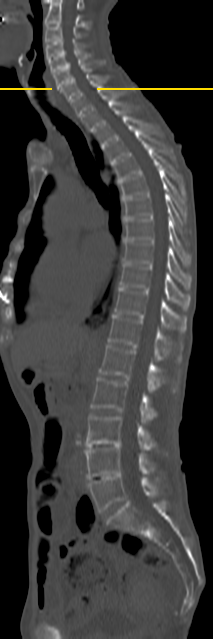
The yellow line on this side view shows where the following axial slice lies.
The line crosses the C7 vertebral body.
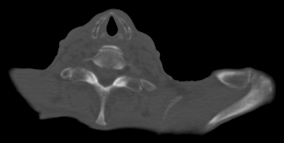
Axial CT, bone window.
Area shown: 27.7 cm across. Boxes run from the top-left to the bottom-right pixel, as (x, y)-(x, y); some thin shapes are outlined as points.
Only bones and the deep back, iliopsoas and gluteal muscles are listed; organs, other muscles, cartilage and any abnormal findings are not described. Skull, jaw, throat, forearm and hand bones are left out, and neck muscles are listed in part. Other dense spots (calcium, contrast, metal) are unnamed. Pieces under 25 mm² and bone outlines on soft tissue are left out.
Part of C6 at (104, 46)-(117, 48). C7 vertebra at outline (104, 47) (112, 51) (118, 49) (122, 57) (139, 72) (136, 73) (127, 63) (121, 68) (113, 68) (96, 65) (92, 60) (84, 61) (95, 56) and (109, 80)-(118, 88). Part of T1: outline (78, 67) (91, 71) (102, 86) (109, 88) (103, 102) (103, 123) (97, 122) (101, 110) (101, 95) (95, 86) (86, 80) (73, 82) (69, 78) and (117, 76)-(140, 91). The left 1st rib is at (140, 79)-(154, 88). The right 1st rib is at (61, 67)-(73, 77). The left clavicle is at (215, 70)-(250, 86). The left scapula is at outline (253, 75) (270, 81) (271, 91) (264, 100) (248, 110) (209, 124) (253, 89) (254, 83) (250, 80). Left deep back muscles at (108, 92)-(134, 119). The right deep back muscles are at (71, 86)-(96, 114).